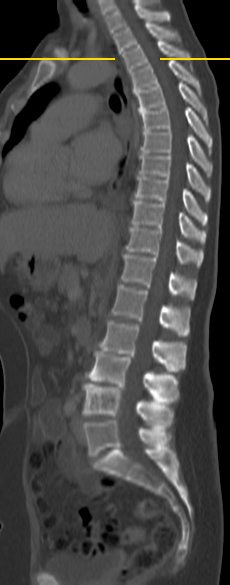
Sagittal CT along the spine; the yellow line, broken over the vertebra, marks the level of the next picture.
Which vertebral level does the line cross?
Level: T3.
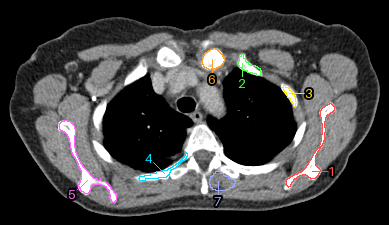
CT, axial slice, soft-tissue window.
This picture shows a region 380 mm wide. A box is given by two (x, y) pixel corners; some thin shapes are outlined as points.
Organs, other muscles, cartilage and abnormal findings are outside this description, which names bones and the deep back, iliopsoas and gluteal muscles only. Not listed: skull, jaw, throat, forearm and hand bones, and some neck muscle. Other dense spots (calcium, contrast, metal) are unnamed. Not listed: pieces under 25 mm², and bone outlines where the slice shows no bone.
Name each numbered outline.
1: left scapula
2: left rib 1
3: left rib 2
4: right rib 4
5: right scapula
6: left clavicle
7: left paraspinal muscles
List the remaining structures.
T3: (187, 125)-(217, 154) and (201, 178)-(206, 192)
Part of T4: (210, 158)-(237, 177) and (170, 168)-(186, 178) and (187, 158)-(197, 167)
Left rib 3: (293, 124)-(305, 146)
Left rib 4: outline (219, 148) (226, 158) (242, 166) (258, 167) (270, 164) (275, 164) (275, 166) (265, 172) (251, 174) (238, 172) (221, 160) (218, 154)
Right rib 1: (124, 65)-(146, 84)
Right rib 2: (93, 104)-(104, 129)
Right rib 3: (93, 141)-(111, 161)
Right clavicle: (157, 47)-(180, 66)
Right paraspinal muscles: (169, 171)-(198, 190)